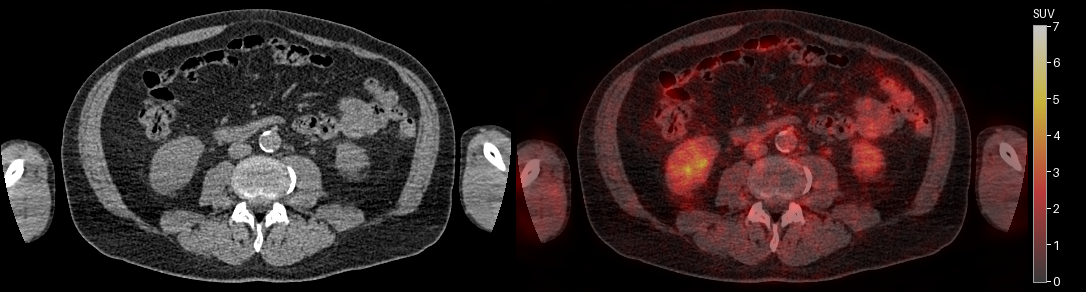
FDG PET/CT, transverse slice; left: CT; right: fused PET/CT.
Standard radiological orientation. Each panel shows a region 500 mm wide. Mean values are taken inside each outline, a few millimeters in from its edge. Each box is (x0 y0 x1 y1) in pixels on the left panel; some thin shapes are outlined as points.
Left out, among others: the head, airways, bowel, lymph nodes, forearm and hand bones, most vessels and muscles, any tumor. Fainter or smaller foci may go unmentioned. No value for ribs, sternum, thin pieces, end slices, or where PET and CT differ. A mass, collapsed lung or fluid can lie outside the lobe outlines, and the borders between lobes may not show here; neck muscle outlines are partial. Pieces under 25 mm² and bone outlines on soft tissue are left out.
The slice passes through the abdomen.
Left kidney, (337 143 367 173), SUVmean about 2.6. The right kidney is at (151 137 203 191), SUVmean about 2.8. The aorta is at (258 131 280 151), SUVmean about 1.7. The inferior vena cava is at (229 143 251 157), SUVmean about 2.3. Left deep back muscles (268 217 330 262): SUVmean about 0.8. Right deep back muscles (181 222 250 262): SUVmean about 0.8. The left psoas is at (289 157 320 205), SUVmean about 1.1. Right psoas, (201 161 231 205), SUVmean about 1.0. Vertebrae (parts of two levels) at (244 191 261 196) and (229 203 245 222) and (274 203 288 222) and (237 211 253 225) and (266 211 279 225) and (254 226 262 250).
On PET there is increased uptake at (169 167 174 172) and (182 160 189 166), in or next to the right kidney (brightest of these: peak SUV 4.7 in this picture).